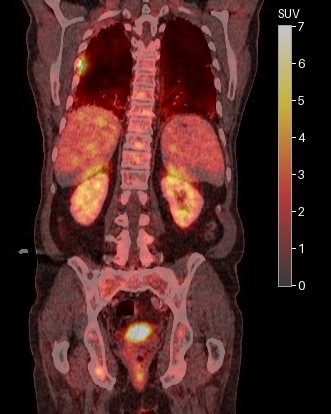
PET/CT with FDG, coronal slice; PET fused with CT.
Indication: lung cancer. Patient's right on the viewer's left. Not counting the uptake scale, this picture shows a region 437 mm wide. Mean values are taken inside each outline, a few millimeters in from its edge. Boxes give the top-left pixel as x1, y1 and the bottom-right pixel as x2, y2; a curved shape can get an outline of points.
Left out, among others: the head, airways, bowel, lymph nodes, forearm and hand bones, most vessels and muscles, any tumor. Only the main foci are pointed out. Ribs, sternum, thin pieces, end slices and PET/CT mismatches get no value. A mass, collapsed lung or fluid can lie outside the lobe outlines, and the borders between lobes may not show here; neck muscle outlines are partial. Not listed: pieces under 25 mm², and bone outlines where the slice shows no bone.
The plane lies in the back part of the trunk.
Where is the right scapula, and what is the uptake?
Outline 44,0 59,0 58,6 61,14 66,19 80,19 69,23 62,34 57,75 58,104 55,104 52,98 50,71 53,62 57,59 62,28 52,7; mean SUV 0.9.
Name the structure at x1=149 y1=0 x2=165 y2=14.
Left paraspinal muscles, mean SUV 1.0.
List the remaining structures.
Right psoas muscle: x1=107 y1=182 x2=118 y2=214
Right ribs: x1=99 y1=11 x2=117 y2=20 and x1=125 y1=24 x2=131 y2=29 and x1=83 y1=30 x2=90 y2=38 and x1=131 y1=37 x2=136 y2=46 and x1=79 y1=43 x2=86 y2=51 and x1=132 y1=52 x2=134 y2=57 and x1=74 y1=58 x2=79 y2=68 and x1=72 y1=75 x2=78 y2=89 and x1=66 y1=97 x2=72 y2=110 and x1=60 y1=118 x2=64 y2=130 and x1=52 y1=146 x2=56 y2=160 and x1=50 y1=184 x2=53 y2=192
Lower lobe of the left lung: x1=160 y1=45 x2=214 y2=111 and x1=163 y1=94 x2=174 y2=113; mean SUV 1.0
Left kidney: x1=161 y1=176 x2=203 y2=226; mean SUV 3.4
Left femur: x1=207 y1=337 x2=223 y2=372; mean SUV 0.7
Lower lobe of the right lung: x1=77 y1=58 x2=131 y2=104 and x1=115 y1=111 x2=123 y2=117; mean SUV 0.9
Left gluteus minimus: x1=191 y1=317 x2=199 y2=331
Sacrum: x1=96 y1=266 x2=171 y2=304; mean SUV 1.9
Left iliac bone, acetabulum and ischium: outline 192,253 198,253 203,257 189,281 184,298 184,312 192,338 182,356 185,362 184,374 177,383 163,387 160,377 168,370 170,337 174,319 173,311 166,302 172,282 169,270 171,270 179,285 185,278 187,262; mean SUV 1.3
Right iliac bone and ischium: outline 71,257 78,257 86,264 89,270 86,274 88,279 93,276 91,270 98,270 95,284 102,306 95,319 104,348 104,366 107,374 114,378 111,389 95,383 89,372 88,363 91,361 91,356 84,342 84,333 89,323 86,294 79,275 67,261; mean SUV 1.4
Right gluteus medius: x1=44 y1=266 x2=81 y2=342; mean SUV 0.7
Left scapula: outline 221,9 226,9 227,11 226,35 235,58 235,87 232,98 227,95 230,73 224,28 222,22 211,14 211,11 220,11; mean SUV 0.8
Right paraspinal muscles: x1=122 y1=0 x2=141 y2=18; mean SUV 0.8
Left gluteus maximus: x1=207 y1=390 x2=215 y2=404
Upper lobe of the right lung: x1=87 y1=24 x2=130 y2=68; mean SUV 1.2
Upper lobe of the left lung: x1=162 y1=19 x2=210 y2=72; mean SUV 0.8
Right gluteus maximus: x1=40 y1=317 x2=47 y2=331
Left psoas muscle: x1=151 y1=189 x2=163 y2=233
Right kidney: x1=70 y1=174 x2=107 y2=224; mean SUV 3.5
Left gluteus medius: x1=191 y1=262 x2=231 y2=338; mean SUV 0.7
Left ribs: x1=179 y1=7 x2=188 y2=12 and x1=158 y1=24 x2=164 y2=31 and x1=201 y1=26 x2=210 y2=35 and x1=155 y1=39 x2=159 y2=48 and x1=208 y1=43 x2=214 y2=50 and x1=213 y1=60 x2=218 y2=70 and x1=214 y1=79 x2=219 y2=91 and x1=216 y1=101 x2=220 y2=117 and x1=219 y1=129 x2=224 y2=145 and x1=227 y1=167 x2=229 y2=179 and x1=217 y1=204 x2=219 y2=209
Right femur: x1=52 y1=341 x2=68 y2=374; mean SUV 0.7
Vertebrae (parts of 17 levels): x1=143 y1=0 x2=147 y2=1 and x1=141 y1=6 x2=149 y2=12 and x1=159 y1=6 x2=167 y2=16 and x1=122 y1=9 x2=129 y2=18 and x1=135 y1=15 x2=156 y2=25 and x1=133 y1=24 x2=141 y2=35 and x1=151 y1=24 x2=155 y2=35 and x1=135 y1=41 x2=156 y2=55 and x1=133 y1=58 x2=154 y2=70 and x1=133 y1=71 x2=154 y2=85 and x1=131 y1=86 x2=153 y2=100 and x1=129 y1=101 x2=153 y2=117 and x1=127 y1=118 x2=151 y2=134 and x1=124 y1=133 x2=151 y2=149 and x1=121 y1=150 x2=150 y2=168 and x1=121 y1=170 x2=149 y2=188 and x1=121 y1=191 x2=129 y2=203 and x1=138 y1=191 x2=146 y2=203 and x1=114 y1=214 x2=127 y2=226 and x1=140 y1=214 x2=149 y2=224 and x1=105 y1=230 x2=129 y2=250 and x1=136 y1=230 x2=153 y2=246 and x1=103 y1=245 x2=127 y2=263 and x1=140 y1=245 x2=162 y2=263; mean SUV 2.1
Left iliacus muscle: x1=173 y1=262 x2=182 y2=274
Liver: x1=54 y1=107 x2=120 y2=186; mean SUV 2.7 outside the focus
Spleen: x1=160 y1=116 x2=224 y2=186; mean SUV 2.3
On PET there is increased uptake at x1=167 y1=167 x2=180 y2=183, x1=179 y1=206 x2=189 y2=218 and x1=188 y1=193 x2=192 y2=198, in or next to the left kidney (brightest of these: SUV up to 5.0 here). On PET there is increased uptake at x1=76 y1=180 x2=100 y2=203, x1=84 y1=204 x2=90 y2=213 and x1=94 y1=167 x2=101 y2=175, in or next to the right kidney (highest among them: SUV up to 5.0 here).
A focus of increased uptake lies in the chest, right of the midline, next to the lower lobe of the right lung and a right rib, at x1=77 y1=56 x2=87 y2=74; SUV up to 6.8 here. A focus of increased uptake lies over the liver, at x1=85 y1=169 x2=92 y2=177; SUV up to 4.3 here.
Further areas of uptake in the abdomen or pelvis: x1=126 y1=322 x2=151 y2=342; peak above the display maximum of SUV 7.